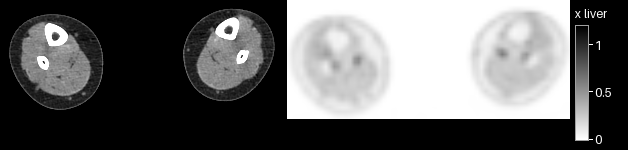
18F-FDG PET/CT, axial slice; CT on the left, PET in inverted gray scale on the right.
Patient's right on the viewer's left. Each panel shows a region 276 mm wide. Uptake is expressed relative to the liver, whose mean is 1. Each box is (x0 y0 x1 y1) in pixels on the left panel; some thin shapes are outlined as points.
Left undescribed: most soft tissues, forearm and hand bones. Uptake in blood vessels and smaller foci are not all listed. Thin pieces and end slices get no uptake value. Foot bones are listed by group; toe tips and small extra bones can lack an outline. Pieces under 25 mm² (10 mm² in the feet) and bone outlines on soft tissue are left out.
Lower legs.
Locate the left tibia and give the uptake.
At (215 17 239 39); mean uptake 0.1 times the liver's.
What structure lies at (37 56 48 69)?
Right fibula.
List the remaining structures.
Left fibula: (236 50 248 63)
Right tibia: (44 23 67 46); mean uptake 0.1 times the liver's